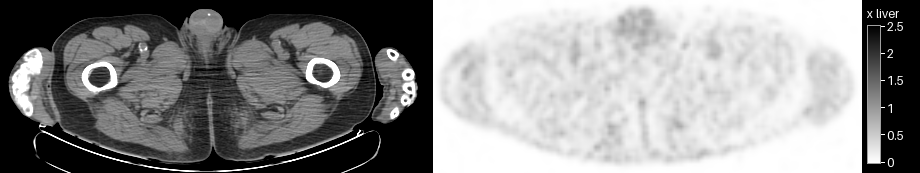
FDG PET/CT, axial slice; left: CT; right: PET, darker meaning more uptake.
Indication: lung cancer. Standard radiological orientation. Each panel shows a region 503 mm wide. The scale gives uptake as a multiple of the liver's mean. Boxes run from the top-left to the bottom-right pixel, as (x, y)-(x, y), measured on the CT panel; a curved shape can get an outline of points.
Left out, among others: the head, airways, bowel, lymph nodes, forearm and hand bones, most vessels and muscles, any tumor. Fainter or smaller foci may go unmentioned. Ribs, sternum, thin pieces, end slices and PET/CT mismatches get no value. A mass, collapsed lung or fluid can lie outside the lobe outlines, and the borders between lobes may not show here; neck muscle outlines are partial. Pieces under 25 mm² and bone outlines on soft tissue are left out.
Upper thighs.
The left gluteus maximus is at (243, 97)-(328, 146), mean uptake 0.2 times the liver's. Right gluteus maximus (93, 102)-(180, 150): mean uptake 0.3 times the liver's. Left femur (305, 57)-(339, 87): mean uptake 0.3 times the liver's. Right femur (81, 61)-(117, 92): mean uptake 0.2 times the liver's.